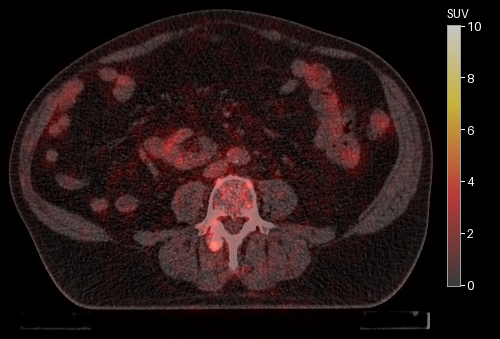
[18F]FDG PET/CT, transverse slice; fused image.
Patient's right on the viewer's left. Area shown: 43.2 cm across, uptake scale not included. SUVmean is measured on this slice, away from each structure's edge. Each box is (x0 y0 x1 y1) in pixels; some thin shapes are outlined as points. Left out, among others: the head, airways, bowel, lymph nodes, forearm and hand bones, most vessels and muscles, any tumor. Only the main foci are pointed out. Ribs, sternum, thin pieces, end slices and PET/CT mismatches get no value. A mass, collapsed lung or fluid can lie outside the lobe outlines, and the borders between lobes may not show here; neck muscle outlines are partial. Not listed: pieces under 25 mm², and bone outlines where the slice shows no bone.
Abdominal level.
[{"structure": "aorta", "location": "(228 148 249 162)"}, {"structure": "left common iliac artery", "location": "(242 156 247 162)"}, {"structure": "inferior vena cava", "location": "(205 160 226 176)", "uptake": "SUVmean 2.2"}, {"structure": "left deep back muscles", "location": "(242 233 309 287)", "uptake": "SUVmean 0.8"}, {"structure": "right deep back muscles", "location": "(160 236 226 287)", "uptake": "SUVmean 0.8"}, {"structure": "left psoas", "location": "(260 180 295 216)", "uptake": "SUVmean 0.7"}, {"structure": "right psoas", "location": "(174 182 204 219)", "uptake": "SUVmean 0.9"}, {"structure": "vertebra", "location": "outline 228,176 249,180 259,218 273,225 265,233 260,232 256,224 255,229 243,237 236,247 235,267 230,266 230,248 224,239 211,249 211,239 217,231 213,232 208,226 204,233 199,233 196,227 207,216 211,191 217,180", "uptake": "SUVmean 2.2"}]